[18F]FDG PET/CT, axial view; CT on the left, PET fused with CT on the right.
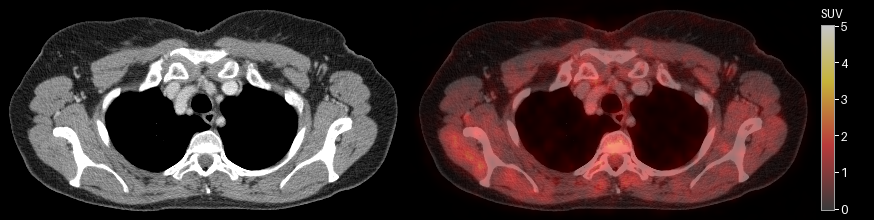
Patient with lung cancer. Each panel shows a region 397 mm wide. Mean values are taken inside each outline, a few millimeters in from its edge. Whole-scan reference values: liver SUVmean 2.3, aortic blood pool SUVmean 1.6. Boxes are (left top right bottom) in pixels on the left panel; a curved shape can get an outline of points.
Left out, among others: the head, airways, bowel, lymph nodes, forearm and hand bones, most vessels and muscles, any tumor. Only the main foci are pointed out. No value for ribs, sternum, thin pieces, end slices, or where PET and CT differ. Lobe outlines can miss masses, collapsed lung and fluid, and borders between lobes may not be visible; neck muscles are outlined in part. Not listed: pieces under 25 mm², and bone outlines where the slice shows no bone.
The slice passes through the thoracic inlet.
Structures:
- Left upper lobe: (220 86 296 169); SUVmean 0.4, well below the liver
- Right upper lobe: (107 89 206 171); SUVmean 0.4, well below the liver
- Left thyroid lobe: (203 81 215 94)
- Left deep back muscles: (211 172 236 191); SUVmean 1.5
- Right deep back muscles: (174 172 202 191); SUVmean 1.5
- Left clavicle: (218 59 238 77); SUVmean 1.1
- Right clavicle: (164 61 187 80); SUVmean 1.4
- Left scapula: outline 341,117 349,118 351,126 334,140 333,166 337,178 329,180 327,167 320,160 303,165 292,174 298,162 310,158 322,147 330,125; SUVmean 0.9
- Right scapula: outline 57,126 72,129 84,153 95,163 116,173 125,189 112,172 91,165 82,170 78,185 71,184 70,180 76,174 73,148 67,139 54,135; SUVmean 1.2
- Sternum: (176 49 227 63)
- Vertebrae (parts of two levels): (189 130 222 152) and (174 155 203 179) and (207 155 237 179); SUVmean 1.8
- Right ribs: (140 63 160 91) and (103 90 119 109) and (98 123 108 145) and (164 150 190 174)
- Left ribs: (247 69 270 89) and (286 92 302 112) and outline 301,130 299,145 290,159 265,174 238,174 221,157 222,150 230,162 243,169 271,169 288,157 292,143